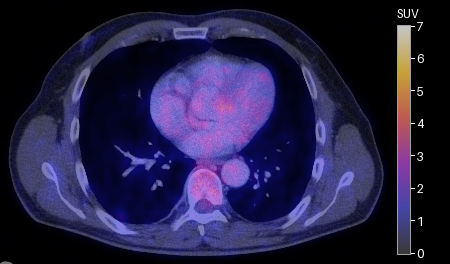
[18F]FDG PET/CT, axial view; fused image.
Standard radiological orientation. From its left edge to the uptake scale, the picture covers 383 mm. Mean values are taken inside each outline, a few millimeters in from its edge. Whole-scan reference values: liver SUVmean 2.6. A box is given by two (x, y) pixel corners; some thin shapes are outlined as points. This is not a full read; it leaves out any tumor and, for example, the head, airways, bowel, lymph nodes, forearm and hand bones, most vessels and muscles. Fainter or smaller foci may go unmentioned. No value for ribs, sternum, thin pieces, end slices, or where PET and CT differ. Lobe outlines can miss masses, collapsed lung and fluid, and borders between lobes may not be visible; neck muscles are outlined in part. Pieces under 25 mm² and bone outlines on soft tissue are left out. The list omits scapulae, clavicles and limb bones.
Thoracic level.
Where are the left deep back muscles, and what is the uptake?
At (207, 223)-(245, 242); SUVmean 1.0.
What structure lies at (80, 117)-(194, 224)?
Right lower lobe, SUVmean 0.8, well below the liver.
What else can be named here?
Right atrium: (149, 75)-(188, 137); SUVmean 1.9, below the liver
Right middle lobe: (80, 41)-(208, 131); SUVmean 0.4, well below the liver
Left upper lobe: outline (227, 38) (265, 40) (282, 49) (302, 72) (313, 119) (301, 119) (258, 133) (269, 121) (277, 102) (277, 78) (263, 62) (220, 50) (215, 45) (215, 41); SUVmean 0.4, well below the liver
Aorta: (221, 158)-(249, 187) and (190, 97)-(206, 116); SUVmean 2.0, below the liver
Right ventricle: (177, 54)-(243, 94); SUVmean 1.5, below the liver
Myocardium: outline (250, 62) (260, 62) (271, 69) (276, 80) (276, 101) (262, 128) (251, 136) (241, 137) (241, 132) (260, 114) (266, 101) (263, 75) (257, 70) (249, 71) (228, 101) (213, 97) (212, 91) (244, 63); SUVmean 1.9, below the liver
Left ribs: (303, 68)-(316, 98) and (317, 122)-(325, 142) and (312, 158)-(322, 180) and (282, 197)-(309, 227)
Sternum: (173, 27)-(207, 38)
Right deep back muscles: (161, 223)-(197, 242); SUVmean 0.9
Right ribs: (72, 69)-(88, 101) and (70, 118)-(79, 141) and (76, 163)-(87, 193) and (98, 211)-(136, 233)
Left ventricle: (206, 71)-(265, 133); SUVmean 2.2, below the liver
Vertebrae (parts of two levels): (172, 169)-(226, 230) and (198, 225)-(203, 233); SUVmean 2.6
Left atrium: (181, 118)-(239, 156); SUVmean 2.1, below the liver
Left lower lobe: (229, 120)-(314, 221); SUVmean 0.8, well below the liver